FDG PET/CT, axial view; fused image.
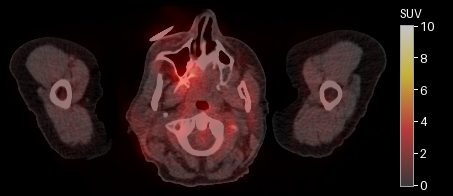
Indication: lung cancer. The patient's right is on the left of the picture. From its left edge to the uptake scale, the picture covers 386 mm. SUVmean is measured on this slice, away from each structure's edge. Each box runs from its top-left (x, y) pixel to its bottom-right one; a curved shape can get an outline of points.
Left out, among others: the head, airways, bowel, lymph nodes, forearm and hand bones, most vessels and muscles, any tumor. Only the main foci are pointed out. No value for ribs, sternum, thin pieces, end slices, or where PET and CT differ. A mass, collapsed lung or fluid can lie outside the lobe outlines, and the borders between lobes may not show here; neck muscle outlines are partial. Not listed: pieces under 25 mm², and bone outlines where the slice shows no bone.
Level of the upper cervical spine.
Outlined structures:
- Left humerus: (320, 80) to (341, 110); SUVmean about 1.0
- Right humerus: (50, 79) to (71, 109); SUVmean about 1.0
- Cervical vertebrae (parts of two levels): outline (201, 114) (223, 125) (220, 145) (209, 154) (190, 153) (176, 134) (166, 127) (167, 123) (179, 118) and (196, 118) to (206, 128); SUVmean about 1.9
Focal uptake at the level of the upper neck, right of the midline, in front of the spine, at (171, 62) to (200, 94): peak SUV 4.3 in this picture. There is a focus of increased uptake at the level of the upper neck, near the midline, next to the spine (peak SUV 3.6 in this picture), at (203, 105) to (209, 111).